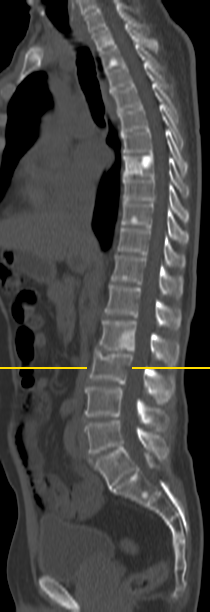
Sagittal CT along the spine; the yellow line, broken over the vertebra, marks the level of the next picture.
The slice is at L3.
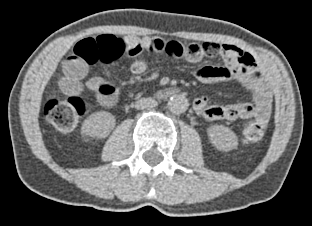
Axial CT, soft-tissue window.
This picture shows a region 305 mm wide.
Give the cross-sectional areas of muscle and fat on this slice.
Skeletal muscle: 123 cm², mean density 39 HU
Visceral fat: 107 cm²
Subcutaneous fat: 84 cm², mean density -99 HU